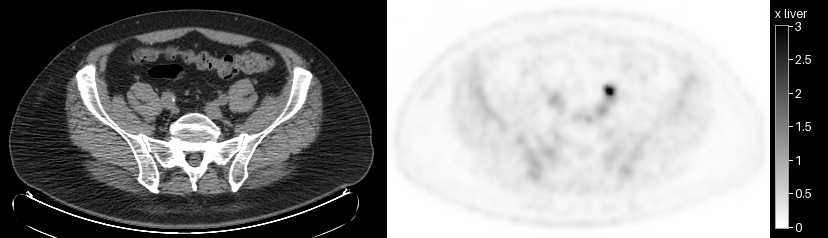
PET/CT with FDG, transverse slice; left: CT; right: PET, darker meaning more uptake.
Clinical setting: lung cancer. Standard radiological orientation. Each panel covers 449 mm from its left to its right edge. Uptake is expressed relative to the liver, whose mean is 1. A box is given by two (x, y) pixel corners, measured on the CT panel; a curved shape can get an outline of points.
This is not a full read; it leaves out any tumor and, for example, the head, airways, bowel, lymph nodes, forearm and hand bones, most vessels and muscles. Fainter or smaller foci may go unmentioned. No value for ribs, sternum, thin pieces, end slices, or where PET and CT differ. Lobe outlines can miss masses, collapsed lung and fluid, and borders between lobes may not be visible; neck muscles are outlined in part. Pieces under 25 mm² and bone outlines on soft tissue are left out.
Pelvic level.
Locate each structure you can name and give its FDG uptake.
| Structure | Location | Uptake |
|---|---|---|
| left iliac artery | (218, 95)-(226, 105) | - |
| right iliac artery | (161, 92)-(174, 103) | - |
| left iliac vein | (205, 102)-(222, 118) | about 0.9 x liver |
| right iliac vein | (163, 103)-(177, 113) | - |
| left paraspinal muscles | (200, 169)-(225, 193) | about 0.3 x liver |
| right paraspinal muscles | (161, 172)-(189, 193) | about 0.3 x liver |
| left gluteus maximus | (250, 167)-(287, 186) | about 0.2 x liver |
| right gluteus maximus | (84, 162)-(137, 193) | about 0.2 x liver |
| left gluteus medius | (251, 90)-(320, 168) | about 0.3 x liver |
| right gluteus medius | (66, 100)-(136, 171) | about 0.3 x liver |
| left iliacus muscle | outline (288, 77) (291, 77) (292, 87) (285, 108) (258, 129) (245, 131) (242, 127) (244, 123) (265, 101) (280, 93) | about 0.2 x liver |
| left psoas muscle | (227, 80)-(255, 111) | about 0.2 x liver |
| right iliopsoas muscle | (97, 82)-(160, 132) | about 0.3 x liver |
| left iliac bone | outline (296, 68) (311, 75) (302, 104) (293, 115) (273, 128) (256, 145) (246, 164) (247, 175) (233, 191) (229, 172) (242, 147) (244, 135) (252, 136) (262, 132) (283, 112) (292, 93) | about 0.6 x liver |
| right iliac bone | outline (88, 65) (94, 67) (96, 93) (104, 111) (120, 128) (130, 134) (143, 136) (142, 141) (158, 173) (157, 192) (151, 191) (138, 180) (140, 169) (127, 141) (86, 106) (76, 75) | about 0.6 x liver |
| sacrum | (143, 137)-(242, 185) | about 0.5 x liver |
| vertebra | (171, 114)-(218, 134) | about 0.5 x liver |
There is also increased uptake at (218, 87)-(225, 95) (peak above the display maximum of 3 x liver), outside the named organs.